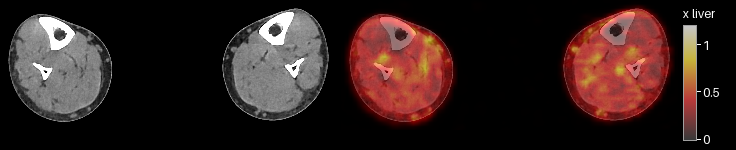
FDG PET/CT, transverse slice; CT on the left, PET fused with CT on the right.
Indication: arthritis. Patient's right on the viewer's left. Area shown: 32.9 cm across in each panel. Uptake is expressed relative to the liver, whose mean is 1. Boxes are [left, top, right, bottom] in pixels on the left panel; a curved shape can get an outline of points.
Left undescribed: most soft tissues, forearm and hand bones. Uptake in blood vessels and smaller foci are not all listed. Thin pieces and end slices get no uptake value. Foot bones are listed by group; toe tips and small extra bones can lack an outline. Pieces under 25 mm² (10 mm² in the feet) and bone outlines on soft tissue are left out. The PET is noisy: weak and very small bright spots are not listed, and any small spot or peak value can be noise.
The slice passes through the lower legs.
Outlined structures:
Left fibula: [287, 59, 303, 76]
Right fibula: [35, 64, 51, 80]
Left tibia: [259, 11, 293, 44]; about 0.1 x liver
Right tibia: [39, 16, 74, 50]; about 0.2 x liver